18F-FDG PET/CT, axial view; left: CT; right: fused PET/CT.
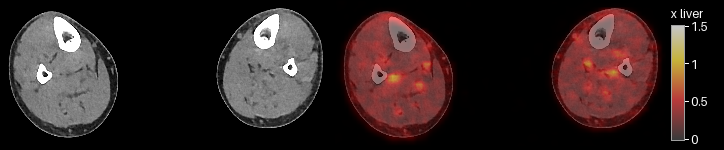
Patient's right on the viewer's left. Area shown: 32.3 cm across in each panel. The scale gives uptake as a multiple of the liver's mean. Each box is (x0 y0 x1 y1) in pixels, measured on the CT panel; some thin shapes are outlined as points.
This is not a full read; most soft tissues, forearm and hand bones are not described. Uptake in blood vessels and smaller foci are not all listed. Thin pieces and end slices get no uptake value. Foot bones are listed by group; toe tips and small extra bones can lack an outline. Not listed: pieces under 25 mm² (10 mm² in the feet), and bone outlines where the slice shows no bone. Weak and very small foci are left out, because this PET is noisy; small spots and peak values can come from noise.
The slice passes through the lower legs.
The left fibula is at (284 58 296 76). Right fibula at (36 64 51 83). The left tibia is at (253 14 280 49), mean uptake 0.1 times the liver's. The right tibia is at (53 17 80 52), mean uptake 0.1 times the liver's.